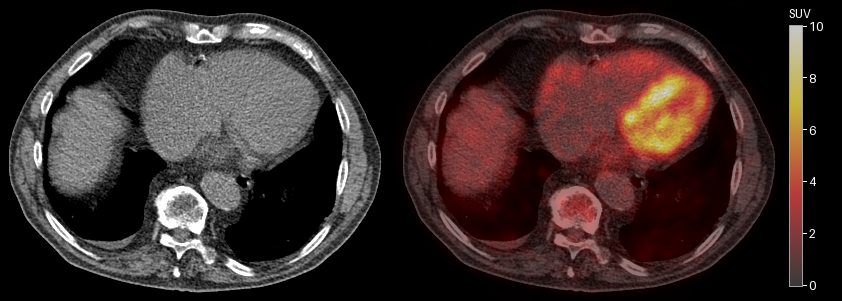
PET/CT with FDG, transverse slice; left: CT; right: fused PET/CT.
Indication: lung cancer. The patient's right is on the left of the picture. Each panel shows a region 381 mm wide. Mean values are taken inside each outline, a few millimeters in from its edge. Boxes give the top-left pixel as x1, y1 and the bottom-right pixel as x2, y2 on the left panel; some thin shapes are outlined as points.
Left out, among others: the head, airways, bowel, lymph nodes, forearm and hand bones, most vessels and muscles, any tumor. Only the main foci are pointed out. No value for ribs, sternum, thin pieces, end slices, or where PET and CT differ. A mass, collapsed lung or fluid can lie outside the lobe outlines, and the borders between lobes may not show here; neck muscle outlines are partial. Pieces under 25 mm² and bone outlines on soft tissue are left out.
Lower chest and upper abdomen.
Liver, x1=52 y1=89 x2=120 y2=185, SUVmean about 2.2. The left lower lobe is at x1=226 y1=149 x2=340 y2=262, SUVmean about 0.8. Right lower lobe, x1=46 y1=148 x2=163 y2=239 and x1=46 y1=89 x2=65 y2=144 and x1=124 y1=111 x2=133 y2=119, SUVmean about 0.7. Right middle lobe at outline 112,45 116,45 102,70 91,82 75,84 64,90 73,75. The left upper lobe is at x1=306 y1=101 x2=340 y2=151, SUVmean about 0.4. The myocardium is at outline 291,69 310,80 316,92 316,108 310,124 296,142 279,153 266,157 250,156 243,146 268,140 298,116 306,100 303,83 284,79 272,85 254,104 237,115 228,133 221,127 221,111 267,75, SUVmean about 5.3. The right atrium is at x1=144 y1=57 x2=216 y2=148, SUVmean about 1.8. The left ventricle is at x1=229 y1=80 x2=305 y2=147, SUVmean about 5.3. Right ventricle, x1=192 y1=51 x2=290 y2=113, SUVmean about 2.4. The aorta is at x1=201 y1=172 x2=240 y2=210, SUVmean about 1.3. Inferior vena cava at outline 149,128 157,142 166,148 182,149 186,146 188,148 185,153 178,154 174,159 161,156 147,139. The left deep back muscles are at x1=184 y1=254 x2=228 y2=281, SUVmean about 0.8. Right deep back muscles, x1=123 y1=249 x2=171 y2=273, SUVmean about 0.7. The sternum is at x1=190 y1=29 x2=222 y2=42. The vertebrae (parts of two levels) are at x1=158 y1=186 x2=206 y2=234 and x1=160 y1=238 x2=214 y2=262 and x1=174 y1=268 x2=179 y2=276, SUVmean about 2.3. Right ribs: x1=69 y1=54 x2=91 y2=74 and x1=41 y1=92 x2=52 y2=114 and x1=35 y1=143 x2=40 y2=168 and outline 46,212 74,238 80,248 97,257 90,256 64,239 50,224. The left ribs are at x1=309 y1=53 x2=319 y2=71 and x1=337 y1=101 x2=348 y2=131 and x1=337 y1=161 x2=346 y2=194 and x1=289 y1=228 x2=328 y2=262 and x1=226 y1=258 x2=249 y2=274.